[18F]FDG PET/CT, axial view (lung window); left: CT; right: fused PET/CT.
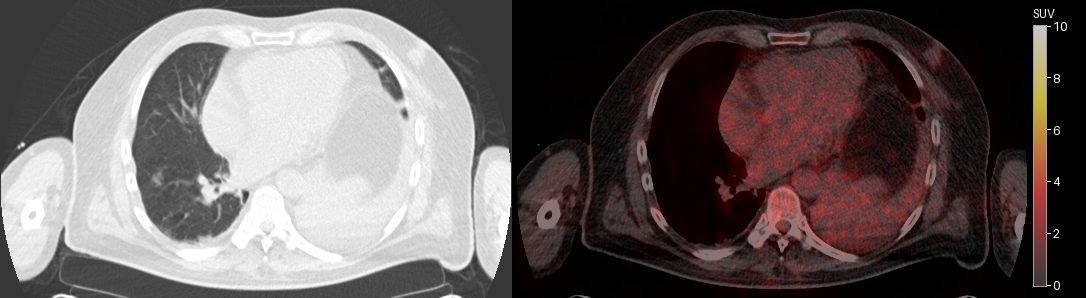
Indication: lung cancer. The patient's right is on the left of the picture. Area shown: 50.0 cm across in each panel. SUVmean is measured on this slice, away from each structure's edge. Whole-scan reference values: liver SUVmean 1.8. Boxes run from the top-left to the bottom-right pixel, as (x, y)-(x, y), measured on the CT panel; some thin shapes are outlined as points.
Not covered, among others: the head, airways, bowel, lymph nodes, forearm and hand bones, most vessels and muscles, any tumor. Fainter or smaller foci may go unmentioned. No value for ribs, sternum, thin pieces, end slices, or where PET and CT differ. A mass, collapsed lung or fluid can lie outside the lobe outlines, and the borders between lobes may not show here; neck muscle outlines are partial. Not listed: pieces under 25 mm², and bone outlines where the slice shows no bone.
Lower chest and upper abdomen.
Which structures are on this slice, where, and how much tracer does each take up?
Anatomy and uptake:
Right lower lobe: (134, 146)-(245, 246); SUVmean 0.3, well below the liver
Right middle lobe: (132, 43)-(225, 156); SUVmean 0.4, well below the liver
Left upper lobe: outline (346, 41) (364, 44) (385, 61) (396, 76) (402, 100) (397, 95) (392, 99) (381, 86) (378, 73)
Spleen: (334, 177)-(367, 202)
Myocardium: outline (324, 49) (342, 58) (348, 80) (336, 119) (327, 131) (314, 136) (312, 133) (328, 111) (340, 79) (338, 64) (331, 57) (323, 55) (310, 64) (290, 99) (275, 100) (298, 66) (315, 50); SUVmean 1.2, below the liver
Left atrium: (238, 123)-(307, 177); SUVmean 1.5, below the liver
Right atrium: (203, 84)-(247, 152); SUVmean 1.5, below the liver
Left ventricle: (274, 56)-(339, 134); SUVmean 1.4, below the liver
Right ventricle: (237, 50)-(313, 102); SUVmean 1.1, below the liver
Aorta: (277, 170)-(306, 197); SUVmean 1.5, below the liver
Left deep back muscles: (271, 243)-(314, 269); SUVmean 0.5
Right deep back muscles: (215, 243)-(259, 268); SUVmean 0.5
Left humerus: (499, 213)-(508, 231)
Right humerus: (21, 199)-(43, 229); SUVmean 0.6
Sternum: (251, 32)-(293, 44)
Vertebrae (parts of two levels): (236, 188)-(284, 247) and (262, 239)-(272, 250) and (288, 242)-(294, 248); SUVmean 2.2
Right ribs: (132, 72)-(150, 117) and (121, 141)-(130, 163) and (126, 173)-(136, 191) and (135, 209)-(151, 231) and (231, 214)-(251, 243) and (178, 247)-(217, 259)
Left ribs: (383, 55)-(407, 86) and (415, 120)-(422, 145) and (409, 164)-(419, 185) and (380, 207)-(404, 240) and outline (287, 217) (302, 239) (337, 259) (323, 259) (297, 246) (283, 227)